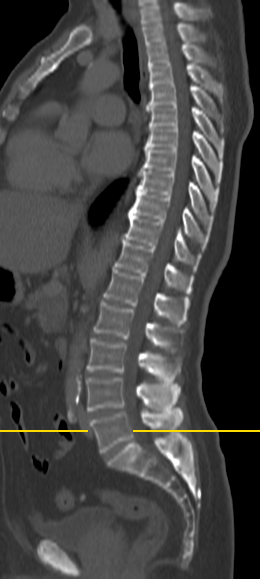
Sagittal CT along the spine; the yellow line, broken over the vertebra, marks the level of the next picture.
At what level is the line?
The line crosses the L5 vertebral body.
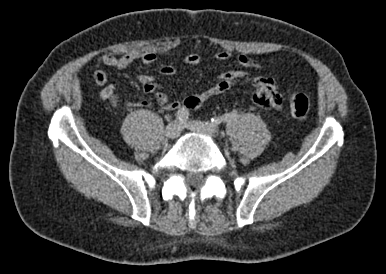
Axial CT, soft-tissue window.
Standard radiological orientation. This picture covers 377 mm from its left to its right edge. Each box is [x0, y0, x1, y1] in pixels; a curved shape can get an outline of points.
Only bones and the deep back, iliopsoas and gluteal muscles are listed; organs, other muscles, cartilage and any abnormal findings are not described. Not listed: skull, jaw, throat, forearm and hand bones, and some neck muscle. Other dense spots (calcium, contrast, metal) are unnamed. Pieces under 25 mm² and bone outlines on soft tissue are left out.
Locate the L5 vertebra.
At [155, 134, 223, 170] and [168, 179, 185, 198] and [201, 180, 217, 198] and [189, 200, 193, 213].
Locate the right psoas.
At [123, 111, 162, 152].
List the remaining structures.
Right ilium: outline 63,105 70,106 77,132 100,159 120,170 139,171 150,205 148,226 132,216 134,206 131,199 110,175 65,142 58,139 54,144 49,138 47,131 52,116
Right gluteus maximus: [107, 217, 130, 226]
Sacrum: [140, 171, 154, 187] and [234, 177, 245, 190]
Left gluteus medius: outline 332,146 336,146 336,165 330,179 313,198 273,218 260,216 258,208 272,191 307,170
Left deep back muscles: [200, 202, 231, 235]
Right deep back muscles: [154, 199, 187, 233]
Left iliacus: outline 318,122 320,127 316,139 297,161 277,172 257,172 260,166 296,150
Left ilium: outline 328,116 342,128 342,142 331,145 310,164 264,193 254,208 253,221 238,227 237,208 248,189 249,180 279,174 293,166 311,149
Right gluteus medius: [54, 145, 130, 210]
Right iliacus: outline 81,126 128,164 118,165 103,158 84,138
Left psoas: [226, 114, 267, 156]